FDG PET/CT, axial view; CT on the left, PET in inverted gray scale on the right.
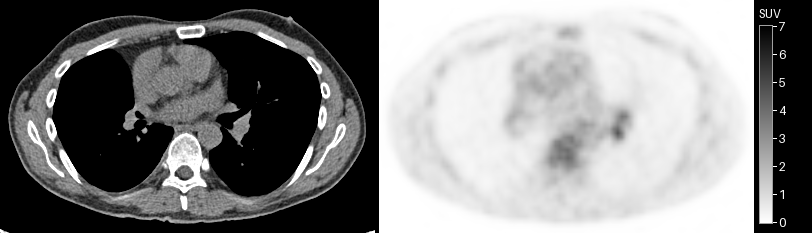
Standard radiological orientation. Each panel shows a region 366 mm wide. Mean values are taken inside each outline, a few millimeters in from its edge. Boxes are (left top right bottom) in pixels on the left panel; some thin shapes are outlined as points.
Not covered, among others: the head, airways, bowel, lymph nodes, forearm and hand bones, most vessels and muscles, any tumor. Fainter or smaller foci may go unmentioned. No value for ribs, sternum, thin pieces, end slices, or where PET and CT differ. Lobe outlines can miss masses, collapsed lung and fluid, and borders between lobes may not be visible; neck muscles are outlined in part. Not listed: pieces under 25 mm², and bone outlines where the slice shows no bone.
The slice passes through the chest.
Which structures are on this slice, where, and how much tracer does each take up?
Left lower lobe (210 126 310 194): SUVmean 0.5. The right lower lobe is at (53 69 173 190), SUVmean 0.4. Right middle lobe at (59 74 72 91) and (124 82 124 109). The left upper lobe is at (188 32 320 136), SUVmean 0.4. Right upper lobe: (65 51 130 85). Left atrium: (165 101 196 117). Aorta (154 68 184 94) and (197 123 221 148): SUVmean 2.0. The main pulmonary artery is at (174 48 213 80), SUVmean 1.7. The pulmonary artery is at (236 117 250 136). Left deep back muscles (190 189 226 211): SUVmean 0.8. The right deep back muscles are at (144 188 178 208), SUVmean 0.8. Left scapula at outline 341,124 345,127 341,139 328,150 319,166 307,173 319,161. Right scapula at outline 30,121 36,128 50,162 63,175 60,175 49,165 43,149 29,135 28,123. The sternum is at (176 25 204 37). The vertebrae (parts of two levels) are at (162 134 206 191) and (181 195 186 208), SUVmean 3.3. Right ribs at (87 40 115 54) and (56 61 69 77) and (47 89 55 107) and (47 118 55 140) and (60 151 81 184). Left ribs: (259 32 286 47) and (308 57 321 73) and (321 83 329 97) and (318 108 326 128) and (288 148 312 185) and (204 161 208 172).